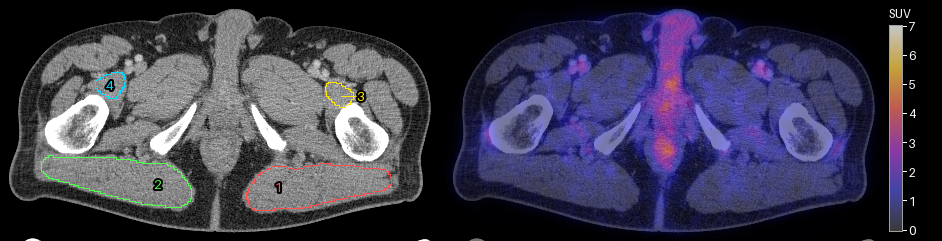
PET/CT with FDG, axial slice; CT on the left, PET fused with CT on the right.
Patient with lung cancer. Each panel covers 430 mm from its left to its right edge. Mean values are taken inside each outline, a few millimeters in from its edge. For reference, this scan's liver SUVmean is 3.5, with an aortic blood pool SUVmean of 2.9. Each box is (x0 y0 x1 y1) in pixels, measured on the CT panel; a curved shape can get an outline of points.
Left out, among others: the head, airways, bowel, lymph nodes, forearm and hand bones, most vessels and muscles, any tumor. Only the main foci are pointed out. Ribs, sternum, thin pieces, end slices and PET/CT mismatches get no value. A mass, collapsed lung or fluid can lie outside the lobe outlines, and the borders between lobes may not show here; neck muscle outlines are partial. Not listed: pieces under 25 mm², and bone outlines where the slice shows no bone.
Pelvic level.
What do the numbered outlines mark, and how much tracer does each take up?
1: left gluteus maximus, SUVmean about 0.8
2: right gluteus maximus, SUVmean about 0.7
3: left iliopsoas, SUVmean about 0.9
4: right iliopsoas, SUVmean about 1.0
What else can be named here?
Left inferior pubic (ischiopubic) ramus and ischium: outline 251,103 265,122 284,140 282,150 269,147 263,138 252,116; SUVmean about 1.1
Right inferior pubic (ischiopubic) ramus and ischium: outline 194,103 193,116 177,141 165,153 155,151 151,147 155,135 174,125; SUVmean about 0.8
Left femur: (335 103 388 160); SUVmean about 0.8
Right femur: (45 94 108 153); SUVmean about 0.7